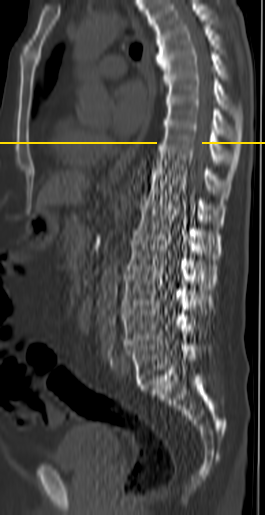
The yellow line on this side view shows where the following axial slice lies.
The line runs through the body of T10.
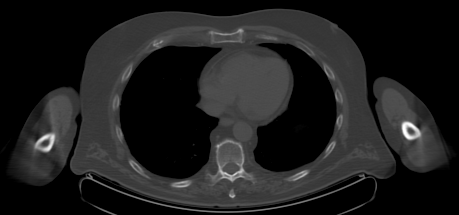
CT, axial slice, bone window.
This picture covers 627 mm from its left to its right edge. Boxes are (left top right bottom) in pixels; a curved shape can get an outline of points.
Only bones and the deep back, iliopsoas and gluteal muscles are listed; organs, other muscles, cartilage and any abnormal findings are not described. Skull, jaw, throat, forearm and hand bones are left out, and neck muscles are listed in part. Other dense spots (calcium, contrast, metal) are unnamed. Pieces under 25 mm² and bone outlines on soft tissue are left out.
| Structure | Location |
|---|---|
| part of T9 | (229 190 234 197) |
| T10 vertebra | (208 140 255 185) |
| left 5th rib | (301 45 314 56) |
| left 6th rib | (324 65 334 79) |
| left 7th rib | (335 90 342 103) |
| left 8th rib | (336 115 342 129) |
| left 9th rib | (324 142 335 157) |
| left 10th rib | (286 171 307 180) |
| right 5th rib | (144 42 157 52) |
| right 6th rib | (122 65 131 81) |
| right 7th rib | (113 96 118 109) |
| right 8th rib | (116 127 122 142) |
| right 9th rib | (129 161 149 178) |
| right 10th rib | (172 180 192 187) |
| sternum | (212 31 240 42) |
| left humerus | (401 120 419 141) |
| right humerus | (36 134 56 150) |
| left deep back muscles | (236 180 275 195) |
| right deep back muscles | (193 182 227 196) |